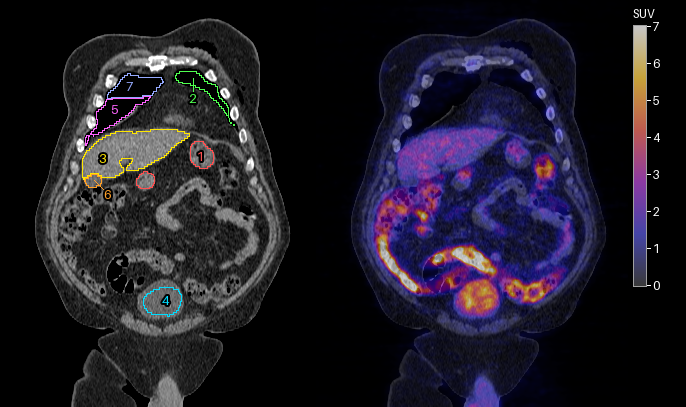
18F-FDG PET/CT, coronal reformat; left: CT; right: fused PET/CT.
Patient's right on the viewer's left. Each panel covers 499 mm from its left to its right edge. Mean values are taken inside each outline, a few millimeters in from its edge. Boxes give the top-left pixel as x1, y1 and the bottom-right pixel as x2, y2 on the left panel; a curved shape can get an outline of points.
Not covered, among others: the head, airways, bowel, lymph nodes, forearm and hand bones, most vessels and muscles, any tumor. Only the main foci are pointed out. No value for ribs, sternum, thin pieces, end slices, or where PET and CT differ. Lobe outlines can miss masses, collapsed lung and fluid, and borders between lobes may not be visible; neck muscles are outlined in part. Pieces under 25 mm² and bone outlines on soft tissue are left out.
The plane lies in the front part of the trunk.
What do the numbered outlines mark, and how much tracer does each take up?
1: stomach with its contents, mean SUV 1.7, similar to the liver
2: upper lobe of the left lung, mean SUV 0.3, well below the liver
3: liver, mean SUV 2.0
4: bladder, SUV up to 6.6 here
5: middle lobe of the right lung, mean SUV 0.2, well below the liver
6: gallbladder, mean SUV 1.1, below the liver
7: upper lobe of the right lung, mean SUV 0.3, well below the liver
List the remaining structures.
Right ventricle: x1=166 y1=111 x2=190 y2=125
Portal or splenic vein: x1=122 y1=159 x2=126 y2=160
Sternum: x1=146 y1=56 x2=166 y2=70
Right ribs: x1=106 y1=75 x2=110 y2=87 and x1=94 y1=96 x2=100 y2=106 and x1=86 y1=116 x2=93 y2=128 and x1=77 y1=141 x2=81 y2=145 and x1=77 y1=148 x2=82 y2=151
Left ribs: x1=194 y1=60 x2=196 y2=63 and x1=204 y1=71 x2=215 y2=82 and x1=220 y1=88 x2=228 y2=98 and x1=230 y1=107 x2=237 y2=119 and x1=239 y1=129 x2=246 y2=142 and x1=247 y1=158 x2=252 y2=168
On PET there is increased uptake at x1=145 y1=279 x2=179 y2=310, in or next to the bladder (SUV up to 6.6 here).
Further areas of uptake in the abdomen or pelvis: x1=60 y1=229 x2=106 y2=292, x1=133 y1=246 x2=179 y2=275, x1=190 y1=279 x2=232 y2=301, x1=220 y1=159 x2=236 y2=175, x1=114 y1=249 x2=129 y2=263 and x1=100 y1=210 x2=111 y2=220; brightest of these: peak above the display maximum of SUV 7.